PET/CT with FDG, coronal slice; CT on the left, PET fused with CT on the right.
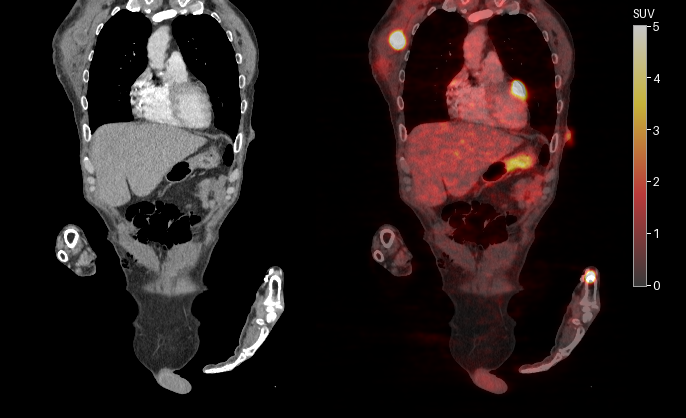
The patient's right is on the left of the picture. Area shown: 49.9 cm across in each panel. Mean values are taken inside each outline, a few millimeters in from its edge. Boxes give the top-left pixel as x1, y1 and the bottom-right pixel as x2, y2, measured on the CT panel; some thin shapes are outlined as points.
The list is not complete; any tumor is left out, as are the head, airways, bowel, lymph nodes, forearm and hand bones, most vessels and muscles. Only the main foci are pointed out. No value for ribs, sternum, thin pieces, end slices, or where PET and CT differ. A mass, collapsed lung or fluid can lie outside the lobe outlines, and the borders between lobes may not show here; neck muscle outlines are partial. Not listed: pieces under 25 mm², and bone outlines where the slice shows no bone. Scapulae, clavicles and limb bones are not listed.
The plane lies in the front part of the trunk.
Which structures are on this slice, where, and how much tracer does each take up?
On this slice:
- Liver: x1=90 y1=123 x2=205 y2=205; SUVmean 1.3
- Right middle lobe: x1=87 y1=73 x2=138 y2=127; SUVmean 0.3, well below the liver
- Left upper lobe: x1=172 y1=15 x2=239 y2=135; SUVmean 0.2, well below the liver
- Right upper lobe: x1=90 y1=10 x2=150 y2=75; SUVmean 0.2, well below the liver
- Stomach: x1=164 y1=149 x2=219 y2=182; SUVmean 1.8, above the liver
- Myocardium: x1=169 y1=81 x2=213 y2=129; SUVmean 1.1 outside the focus, below the liver
- Right atrium: x1=129 y1=69 x2=154 y2=114; SUVmean 1.4, similar to the liver
- Left ventricle: x1=183 y1=91 x2=207 y2=125; SUVmean 1.3, similar to the liver
- Right ventricle: x1=143 y1=84 x2=182 y2=125; SUVmean 1.2, similar to the liver
- Aorta: x1=147 y1=26 x2=168 y2=78; SUVmean 1.5, above the liver
- Main pulmonary artery: x1=167 y1=51 x2=185 y2=82; SUVmean 1.1, below the liver
- Right ribs: x1=127 y1=0 x2=139 y2=10 and x1=112 y1=6 x2=119 y2=14 and x1=96 y1=23 x2=102 y2=33 and x1=89 y1=51 x2=93 y2=60 and x1=83 y1=70 x2=88 y2=82 and x1=82 y1=96 x2=87 y2=109 and x1=83 y1=125 x2=90 y2=140
- Left ribs: x1=193 y1=1 x2=201 y2=14 and x1=211 y1=12 x2=219 y2=22 and x1=226 y1=31 x2=231 y2=40 and x1=235 y1=53 x2=240 y2=63 and x1=239 y1=75 x2=243 y2=87 and x1=240 y1=100 x2=246 y2=112 and x1=233 y1=133 x2=240 y2=151
A focus of increased uptake lies at the edge of the myocardium, at x1=196 y1=79 x2=210 y2=96; peak above SUV 5, the top of the scale. There is a focus of increased uptake in the chest, right of the midline (peak above SUV 5, the top of the scale), at x1=73 y1=29 x2=89 y2=49.
There is increased uptake outside the named organs at x1=269 y1=271 x2=277 y2=281 (peak above SUV 5, the top of the scale).